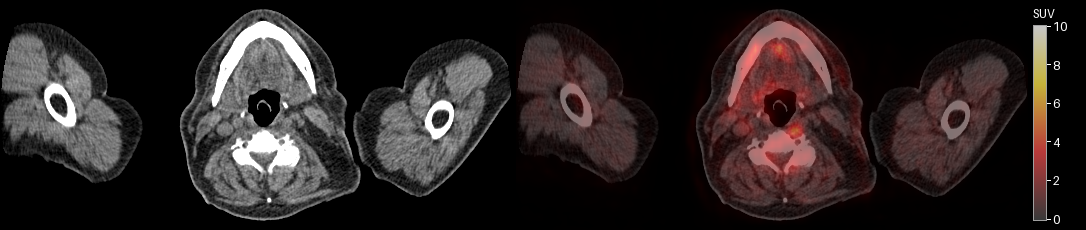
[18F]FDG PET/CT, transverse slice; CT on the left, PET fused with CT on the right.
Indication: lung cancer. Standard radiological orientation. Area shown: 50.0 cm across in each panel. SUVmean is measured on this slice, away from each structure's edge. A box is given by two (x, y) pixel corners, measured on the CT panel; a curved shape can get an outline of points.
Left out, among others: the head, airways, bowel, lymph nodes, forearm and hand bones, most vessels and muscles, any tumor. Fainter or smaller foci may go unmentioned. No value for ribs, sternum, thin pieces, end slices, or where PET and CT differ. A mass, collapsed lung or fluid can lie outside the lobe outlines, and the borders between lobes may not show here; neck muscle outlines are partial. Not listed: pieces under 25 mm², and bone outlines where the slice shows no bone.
Level of the middle cervical spine.
| Structure | Location | Uptake |
|---|---|---|
| left humerus | (425, 100)-(453, 138) | mean SUV 0.6 |
| right humerus | (45, 83)-(75, 127) | mean SUV 0.8 |
| cervical vertebrae (parts of two levels) | (234, 132)-(299, 173) and (232, 138)-(243, 148) and (235, 149)-(245, 156) | mean SUV 2.4 |
Focal uptake at the level of the middle of the neck, left of the midline, next to the spine, at (270, 124)-(285, 138): SUV up to 4.8 here. Focal uptake at the level of the middle of the neck, over 4 cm in front of the spine, near the midline, at (254, 43)-(272, 59): SUV up to 4.6 here. A focus of increased uptake lies at the level of the middle of the neck, over 4 cm in front of the spine, at (226, 43)-(243, 77); SUV up to 4.3 here. Focal uptake at the level of the middle of the neck, right of the midline, in front of the spine, at (238, 82)-(258, 102): SUV up to 3.4 here. Uptake next to a vertebra can come from degenerative change or muscle, though infection, inflammation or a tumor can look alike.